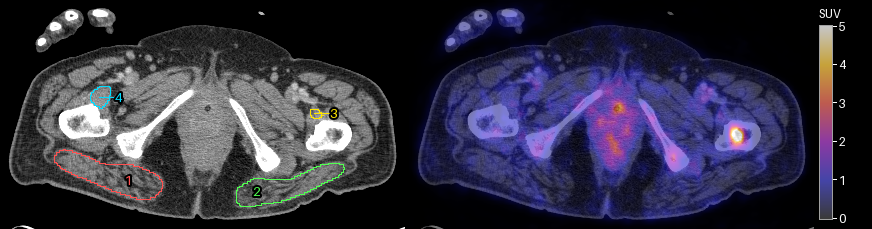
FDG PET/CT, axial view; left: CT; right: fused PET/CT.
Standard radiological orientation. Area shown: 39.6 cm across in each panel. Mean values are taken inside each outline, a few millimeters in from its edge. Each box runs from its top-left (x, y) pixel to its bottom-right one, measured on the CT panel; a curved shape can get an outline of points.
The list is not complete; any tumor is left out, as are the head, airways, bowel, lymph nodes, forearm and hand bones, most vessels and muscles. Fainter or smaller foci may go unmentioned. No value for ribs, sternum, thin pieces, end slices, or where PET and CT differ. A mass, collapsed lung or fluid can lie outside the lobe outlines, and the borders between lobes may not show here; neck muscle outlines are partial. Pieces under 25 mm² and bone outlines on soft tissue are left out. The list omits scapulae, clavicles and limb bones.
The slice passes through the pelvis.
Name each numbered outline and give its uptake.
1: right gluteus maximus, SUVmean 0.5
2: left gluteus maximus, SUVmean 0.5
3: left iliopsoas
4: right iliopsoas, SUVmean 0.9
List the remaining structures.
Left hip bone: outline (225, 95) (242, 107) (255, 134) (279, 156) (276, 168) (270, 171) (260, 168) (256, 150); SUVmean 1.7
Right hip bone: outline (191, 87) (195, 87) (195, 94) (147, 133) (138, 157) (123, 154) (117, 135) (146, 127) (171, 101); SUVmean 1.4
Further areas of uptake in the abdomen or pelvis: (322, 129) to (333, 141); peak above SUV 5, the top of the scale.